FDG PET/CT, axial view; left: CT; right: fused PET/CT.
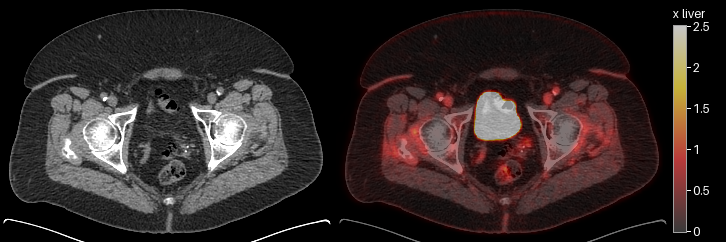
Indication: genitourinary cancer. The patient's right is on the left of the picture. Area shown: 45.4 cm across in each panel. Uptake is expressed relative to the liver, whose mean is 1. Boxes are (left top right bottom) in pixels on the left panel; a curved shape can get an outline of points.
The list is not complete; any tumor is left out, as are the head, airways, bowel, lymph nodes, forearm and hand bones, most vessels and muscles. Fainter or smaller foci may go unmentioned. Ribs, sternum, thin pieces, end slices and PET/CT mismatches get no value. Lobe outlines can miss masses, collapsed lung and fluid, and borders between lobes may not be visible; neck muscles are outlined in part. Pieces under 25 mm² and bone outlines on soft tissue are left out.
Pelvic level.
| Structure | Location | Uptake |
|---|---|---|
| bladder | (147 104 152 113) | - |
| left external iliac or femoral artery | (216 87 223 94) | - |
| right femoral artery | (101 93 106 100) | - |
| left external iliac or femoral vein | (207 93 216 103) | - |
| right femoral vein | (107 96 116 105) | - |
| left gluteus maximus | outline 278,147 284,150 285,162 283,168 277,173 202,208 192,211 184,209 187,197 211,178 241,164 259,159 | about 0.2 x liver |
| right gluteus maximus | outline 55,158 79,169 117,178 145,195 150,200 151,210 141,211 114,198 55,179 49,171 49,163 | about 0.2 x liver |
| left gluteus medius | (256 138 271 154) | - |
| right gluteus medius | (51 128 67 158) | - |
| left gluteus minimus | (248 116 260 147) | - |
| left iliopsoas muscle | (219 92 242 109) | about 0.2 x liver |
| right iliopsoas muscle | (83 99 102 113) | about 0.2 x liver |
| left pelvic bone around the acetabulum | outline 192,107 217,110 220,117 216,124 215,122 210,125 210,134 214,137 215,133 224,142 240,142 236,150 211,170 208,169 211,146 207,132 204,124 195,116 | about 0.3 x liver |
| right pelvic bone around the acetabulum | outline 133,108 136,108 134,118 125,128 121,143 121,160 126,169 124,173 96,157 93,150 108,147 118,132 118,128 116,126 114,128 108,122 108,116 125,113 | about 0.4 x liver |
| coccyx or lowest sacrum | (164 197 173 204) | - |
| left femur | (214 113 246 145) | about 0.1 x liver |
| right femur | (82 118 116 150) and (63 138 76 158) | about 0.1 x liver |
On PET there is increased uptake at (138 92 184 139), in or next to the bladder (peak above the display maximum of 2.5 x liver). The bladder's area of uptake on PET is larger than its outline on the CT.